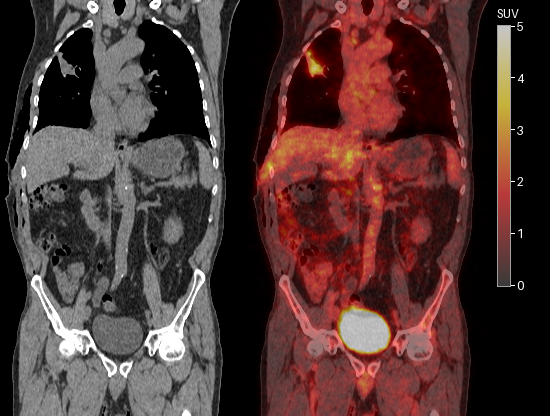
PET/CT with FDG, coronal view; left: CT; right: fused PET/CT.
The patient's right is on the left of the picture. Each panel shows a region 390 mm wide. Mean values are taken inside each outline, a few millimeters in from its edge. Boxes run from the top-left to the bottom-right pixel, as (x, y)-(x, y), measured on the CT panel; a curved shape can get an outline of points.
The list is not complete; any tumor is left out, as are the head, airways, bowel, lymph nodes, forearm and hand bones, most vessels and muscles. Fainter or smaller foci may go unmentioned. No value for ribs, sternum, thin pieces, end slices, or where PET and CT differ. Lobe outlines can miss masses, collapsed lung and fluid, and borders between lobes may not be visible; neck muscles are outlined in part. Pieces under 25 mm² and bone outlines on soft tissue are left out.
The plane lies in the middle of the trunk.
Left adrenal gland: (139, 182)-(153, 194). Urinary bladder (92, 317)-(141, 353): peak above SUV 5, the top of the scale. Left kidney at (163, 217)-(181, 243). Liver (26, 127)-(116, 192): SUVmean 1.9. The left lower lobe is at (139, 94)-(209, 143), SUVmean 0.4. The right lower lobe is at (55, 118)-(88, 128). The right middle lobe is at (36, 81)-(91, 130), SUVmean 0.4. Left upper lobe (138, 21)-(200, 113): SUVmean 0.5. Right upper lobe (42, 28)-(94, 83): SUVmean 0.6. Pancreas, (172, 174)-(193, 188) and (92, 197)-(97, 203), SUVmean 0.8. Spleen, (195, 141)-(212, 188), SUVmean 1.6. Stomach, (125, 137)-(184, 177), SUVmean 1.0. Left thyroid lobe (120, 0)-(134, 20): SUVmean 1.4. Right thyroid lobe (106, 0)-(117, 27): SUVmean 1.4. The myocardium is at (131, 107)-(153, 132). Left atrium (119, 94)-(143, 126): SUVmean 1.8. The right atrium is at (89, 88)-(118, 130), SUVmean 1.6. Left ventricle: (135, 111)-(145, 126). The aorta is at (100, 37)-(143, 100) and (114, 180)-(135, 271), SUVmean 1.9. The left iliac artery is at (144, 309)-(149, 316). Right common iliac artery at (111, 272)-(122, 289). Right iliac artery at (84, 292)-(90, 301). Left iliac vein at (146, 317)-(151, 325). The right iliac vein is at (83, 305)-(90, 319). Inferior vena cava, (94, 124)-(113, 147) and (102, 225)-(110, 246), SUVmean 1.7. Portal and splenic vein: (68, 157)-(85, 168) and (155, 176)-(176, 185). Pulmonary artery, (117, 66)-(140, 83), SUVmean 1.9. Left gluteus medius, (198, 287)-(211, 344), SUVmean 0.8. Right gluteus medius at (29, 309)-(33, 319). Left gluteus minimus, (188, 298)-(199, 348), SUVmean 0.8. Right gluteus minimus, (34, 294)-(45, 331), SUVmean 0.7. Left iliopsoas outline (146, 268) (150, 268) (154, 274) (159, 297) (163, 304) (175, 304) (192, 279) (192, 286) (187, 299) (179, 307) (169, 323) (162, 327) (155, 327) (152, 323) (146, 289) (144, 288) (144, 272) and (172, 354)-(190, 379): SUVmean 0.8. Right iliopsoas (46, 290)-(84, 329) and (46, 352)-(63, 372): SUVmean 0.8. The left ilium and acetabulum are at outline (196, 268) (202, 272) (204, 280) (196, 290) (190, 310) (183, 320) (182, 336) (178, 338) (176, 336) (167, 336) (159, 348) (150, 355) (144, 346) (147, 335) (150, 330) (159, 330) (169, 326) (172, 320) (176, 318) (180, 307) (191, 293) (194, 270), SUVmean 1.4. The left pubic body is at (119, 360)-(131, 376), SUVmean 1.7. Right ilium, acetabulum and pubic bone outline (34, 275) (39, 275) (42, 291) (53, 307) (61, 325) (68, 332) (70, 330) (87, 330) (97, 351) (112, 360) (115, 365) (113, 374) (109, 376) (105, 365) (94, 349) (81, 353) (73, 348) (64, 336) (56, 333) (36, 290) (31, 286) (31, 279): SUVmean 1.2. Left clavicle at (150, 0)-(159, 8). Right clavicle (87, 0)-(97, 12): SUVmean 0.9. Left femur, (158, 337)-(184, 361) and (181, 409)-(190, 415), SUVmean 0.7. Right femur, (59, 339)-(74, 357), SUVmean 0.5. The right ribs are at (83, 21)-(92, 27) and (66, 32)-(73, 36) and (55, 43)-(61, 51) and (46, 58)-(50, 66) and (38, 75)-(42, 85) and (34, 96)-(37, 106) and (32, 116)-(36, 126) and (23, 137)-(28, 147) and (21, 167)-(25, 177). The left ribs are at (152, 19)-(162, 23) and (174, 30)-(180, 36) and (187, 47)-(192, 53) and (195, 64)-(199, 72) and (199, 81)-(203, 91) and (203, 101)-(206, 110) and (205, 116)-(208, 126) and (210, 137)-(215, 147) and (213, 157)-(217, 168) and (212, 186)-(216, 194).
On PET there is increased uptake at (91, 309)-(140, 351), in or next to the urinary bladder (peak above SUV 5, the top of the scale).
Focal uptake in the right lung field, in or next to the right upper lobe, at (62, 58)-(73, 74): peak SUV 4.2 in this picture. There is a focus of increased uptake in the chest, right of the midline, next to the right upper lobe and a right rib (peak SUV 3.3 in this picture), at (59, 51)-(62, 55).